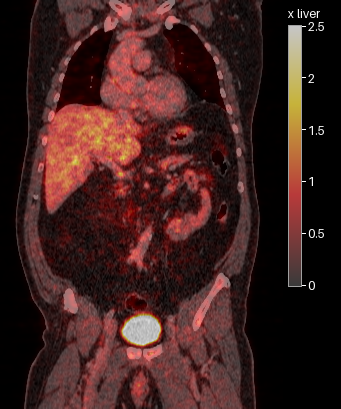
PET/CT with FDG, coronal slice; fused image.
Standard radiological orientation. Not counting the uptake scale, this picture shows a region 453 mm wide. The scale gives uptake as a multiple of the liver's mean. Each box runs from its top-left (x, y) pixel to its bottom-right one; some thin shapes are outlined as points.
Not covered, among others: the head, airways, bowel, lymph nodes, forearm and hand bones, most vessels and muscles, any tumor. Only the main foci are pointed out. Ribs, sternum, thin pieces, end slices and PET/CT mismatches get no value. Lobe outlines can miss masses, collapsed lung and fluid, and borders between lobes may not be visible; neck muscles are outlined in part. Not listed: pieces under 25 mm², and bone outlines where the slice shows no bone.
The plane lies in the middle of the trunk.
[{"structure": "bladder", "location": "(122, 317) to (159, 344)", "uptake": "peak above the display maximum of 2.5 x liver"}, {"structure": "liver", "location": "(45, 105) to (142, 213)", "uptake": "mean uptake on this slice 1.1 times the whole liver's mean"}, {"structure": "lower lobe of the left lung", "location": "(219, 103) to (223, 108)"}, {"structure": "middle lobe of the right lung", "location": "(57, 71) to (100, 110)", "uptake": "about 0.2 x liver"}, {"structure": "upper lobe of the left lung", "location": "(163, 26) to (222, 104)", "uptake": "about 0.2 x liver"}, {"structure": "upper lobe of the right lung", "location": "(66, 30) to (110, 74)", "uptake": "about 0.1 x liver"}, {"structure": "pancreas", "location": "(159, 154) to (191, 166) and (118, 182) to (129, 196)", "uptake": "about 0.7 x liver"}, {"structure": "stomach with its contents", "location": "(165, 126) to (194, 145)", "uptake": "about 0.5 x liver"}, {"structure": "left lobe of the thyroid", "location": "(139, 8) to (144, 14)"}, {"structure": "heart muscle", "location": "outline (156, 73) (174, 75) (183, 84) (186, 94) (184, 106) (180, 112) (164, 119) (151, 117) (142, 110) (143, 103) (153, 113) (166, 113) (177, 104) (179, 94) (173, 83) (167, 80) (149, 82) (149, 77)", "uptake": "about 0.4 x liver"}, {"structure": "right atrium", "location": "(99, 75) to (136, 112)", "uptake": "about 0.5 x liver"}, {"structure": "left ventricle", "location": "(138, 81) to (178, 112)", "uptake": "about 0.6 x liver"}, {"structure": "aorta", "location": "(109, 38) to (143, 91) and (135, 227) to (150, 254)", "uptake": "about 0.6 x liver"}, {"structure": "left common iliac artery", "location": "(137, 255) to (141, 267)"}, {"structure": "left external iliac artery", "location": "(168, 315) to (174, 322)"}, {"structure": "right external iliac or femoral artery", "location": "(102, 310) to (112, 337)"}, {"structure": "right common iliac artery", "location": "(128, 253) to (137, 262)"}, {"structure": "left external iliac or femoral vein", "location": "(165, 321) to (174, 339)", "uptake": "about 0.4 x liver"}, {"structure": "right external iliac or femoral vein", "location": "(99, 321) to (115, 361)", "uptake": "about 0.5 x liver"}, {"structure": "IVC", "location": "(119, 113) to (131, 123)", "uptake": "about 0.5 x liver"}, {"structure": "portal or splenic vein", "location": "(95, 154) to (122, 172) and (168, 163) to (176, 170)", "uptake": "about 0.7 x liver"}, {"structure": "pulmonary artery", "location": "(132, 51) to (150, 70)", "uptake": "about 0.6 x liver"}, {"structure": "left gluteus medius", "location": "(215, 291) to (230, 329)", "uptake": "about 0.3 x liver"}, {"structure": "left gluteus minimus", "location": "(204, 298) to (218, 331)", "uptake": "about 0.3 x liver"}, {"structure": "left iliopsoas muscle", "location": "(176, 278) to (212, 363)", "uptake": "about 0.3 x liver"}, {"structure": "right iliopsoas muscle", "location": "(77, 298) to (101, 354)", "uptake": "about 0.4 x liver"}, {"structure": "left iliac bone", "location": "outline (218, 274) (223, 274) (223, 277) (230, 284) (223, 286) (212, 296) (197, 329) (194, 329) (193, 321) (196, 311) (206, 301)", "uptake": "about 0.7 x liver"}, {"structure": "left pubis", "location": "(143, 345) to (161, 361)", "uptake": "about 0.9 x liver"}, {"structure": "right iliac bone", "location": "(64, 289) to (75, 312)", "uptake": "about 0.5 x liver"}, {"structure": "right pubis", "location": "(126, 347) to (140, 357)", "uptake": "about 0.8 x liver"}, {"structure": "left clavicle", "location": "(157, 0) to (173, 14)", "uptake": "about 0.5 x liver"}, {"structure": "right clavicle", "location": "(110, 0) to (130, 20)", "uptake": "about 0.6 x liver"}, {"structure": "right ribs", "location": "(104, 19) to (117, 31) and (90, 26) to (96, 35) and (74, 41) to (80, 50) and (64, 58) to (70, 65) and (60, 73) to (63, 82) and (54, 94) to (59, 102) and (48, 111) to (53, 121) and (41, 137) to (45, 143) and (38, 163) to (42, 170)"}, {"structure": "left ribs", "location": "(165, 17) to (179, 29) and (191, 26) to (195, 33) and (204, 43) to (209, 50) and (212, 58) to (218, 63) and (217, 71) to (221, 78) and (220, 88) to (223, 97) and (226, 105) to (230, 113) and (232, 124) to (236, 132) and (237, 148) to (240, 155) and (237, 182) to (242, 190)"}]